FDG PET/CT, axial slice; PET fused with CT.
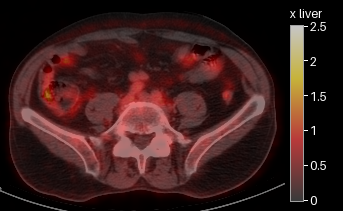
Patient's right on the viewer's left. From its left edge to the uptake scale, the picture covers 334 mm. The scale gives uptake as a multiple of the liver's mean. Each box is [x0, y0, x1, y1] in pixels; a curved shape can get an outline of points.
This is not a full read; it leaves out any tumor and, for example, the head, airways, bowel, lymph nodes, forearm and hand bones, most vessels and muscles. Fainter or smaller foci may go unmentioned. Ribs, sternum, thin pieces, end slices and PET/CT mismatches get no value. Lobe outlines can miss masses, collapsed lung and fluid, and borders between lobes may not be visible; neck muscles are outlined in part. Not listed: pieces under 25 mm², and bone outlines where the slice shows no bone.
Pelvis.
Left common iliac artery at [152, 90, 161, 100]. Right common iliac artery: [129, 82, 142, 94]. Left common iliac vein: [138, 92, 158, 104]. Right common iliac vein: [121, 93, 133, 105]. Left deep back muscles, [148, 159, 183, 186], mean uptake 0.3 times the liver's. The right deep back muscles are at [102, 155, 136, 186], mean uptake 0.3 times the liver's. The left gluteus medius is at outline 249,121 253,121 254,126 244,137 215,158 202,161 203,156 215,144, mean uptake 0.2 times the liver's. The right gluteus medius is at outline 32,128 70,148 79,157 80,163 76,165 50,150 33,134, mean uptake 0.3 times the liver's. The left psoas is at [175, 92, 204, 125], mean uptake 0.3 times the liver's. Right psoas [86, 93, 117, 123]: mean uptake 0.3 times the liver's. The left ilium is at outline 255,94 262,96 262,111 213,143 200,157 195,170 187,174 185,162 195,143 234,117, mean uptake 0.4 times the liver's. Right ilium, outline 24,108 66,132 83,137 97,160 97,175 86,171 82,158 70,146 26,121 21,113, mean uptake 0.5 times the liver's. Sacrum: [91, 137, 101, 146]. The vertebra is at [105, 103, 184, 172], mean uptake 0.5 times the liver's.